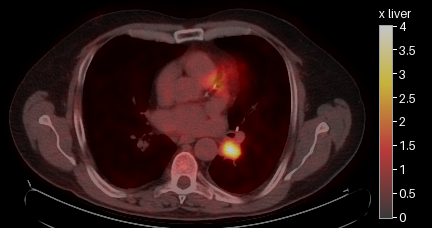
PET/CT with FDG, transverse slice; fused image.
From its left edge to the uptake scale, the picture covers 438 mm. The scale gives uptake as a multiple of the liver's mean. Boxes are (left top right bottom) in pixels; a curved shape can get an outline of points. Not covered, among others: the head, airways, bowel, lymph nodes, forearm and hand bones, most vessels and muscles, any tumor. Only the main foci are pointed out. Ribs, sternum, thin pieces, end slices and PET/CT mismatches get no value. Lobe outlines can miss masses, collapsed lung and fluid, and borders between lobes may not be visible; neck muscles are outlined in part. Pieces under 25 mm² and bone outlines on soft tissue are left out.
Chest.
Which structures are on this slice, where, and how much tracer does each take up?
Structures:
Left lower lobe: (209 126 287 192); mean uptake 0.4 times the liver's
Right lower lobe: (90 122 176 187); mean uptake 0.3 times the liver's
Right middle lobe: (84 45 164 128) and (174 47 185 55); mean uptake 0.2 times the liver's
Left upper lobe: (215 36 290 131); mean uptake 0.3 times the liver's
Right upper lobe: (105 36 182 66)
Left atrium: (166 107 203 132)
Right atrium: (155 69 173 99); mean uptake 0.7 times the liver's
Aorta: (172 78 199 101) and (195 138 217 160); mean uptake 0.7 times the liver's
Junction of the right ventricular outflow tract and the main pulmonary artery: (175 52 216 86); mean uptake 0.7 times the liver's
Left deep back muscles: (186 195 216 209); mean uptake 0.4 times the liver's
Right deep back muscles: (144 193 176 208); mean uptake 0.3 times the liver's
Left scapula: outline 320,123 325,123 328,128 316,136 311,153 290,177 285,180 284,178 300,165 310,151 315,138 316,128
Right scapula: (39 115 75 164)
Sternum: (174 29 203 42)
Vertebrae (parts of two levels): outline 184,152 194,159 194,180 210,192 210,198 195,191 183,194 168,190 154,195 157,187 172,179 173,161 178,154 and (179 194 185 202); mean uptake 1.0 times the liver's
Right ribs: (78 54 91 83) and (74 114 85 148) and outline 91,170 106,184 121,192 124,196 111,196 102,190 91,178 89,173
Left ribs: (288 67 296 124) and outline 284,162 285,166 276,183 268,192 260,196 261,192 and (208 185 239 202)
A focus of increased uptake lies in the chest, left of the midline, next to the left lower lobe, at (221 139 242 159); peak above 4 times the liver's mean, the top of the scale.